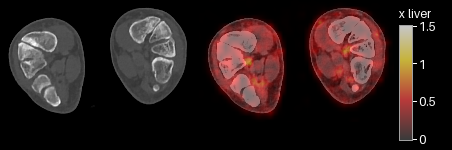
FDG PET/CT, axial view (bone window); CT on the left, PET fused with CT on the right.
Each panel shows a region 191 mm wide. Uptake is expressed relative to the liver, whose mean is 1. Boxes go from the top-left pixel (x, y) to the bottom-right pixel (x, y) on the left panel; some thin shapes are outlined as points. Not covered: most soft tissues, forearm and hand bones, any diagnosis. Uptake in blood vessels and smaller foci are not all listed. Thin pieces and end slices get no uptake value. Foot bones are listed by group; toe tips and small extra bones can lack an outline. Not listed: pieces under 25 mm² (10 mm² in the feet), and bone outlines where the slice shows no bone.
The slice passes through the ankles or feet.
Left metatarsals: (154, 83) to (158, 90). Right metatarsals at (42, 85) to (60, 106). Left tarsal bones, (130, 16) to (176, 82), about 0.2 x liver. The right tarsal bones are at (18, 30) to (57, 93), about 0.3 x liver.